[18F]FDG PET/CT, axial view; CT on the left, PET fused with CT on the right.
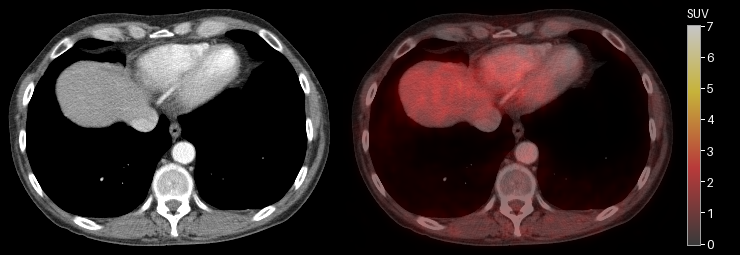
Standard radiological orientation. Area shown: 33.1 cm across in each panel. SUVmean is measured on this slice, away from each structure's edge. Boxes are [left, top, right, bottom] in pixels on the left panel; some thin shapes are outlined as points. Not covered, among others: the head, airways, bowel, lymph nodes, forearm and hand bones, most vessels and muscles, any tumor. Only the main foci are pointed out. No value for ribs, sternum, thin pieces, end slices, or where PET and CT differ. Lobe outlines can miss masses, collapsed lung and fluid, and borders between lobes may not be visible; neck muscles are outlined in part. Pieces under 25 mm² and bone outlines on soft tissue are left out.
Level of the lung bases and upper abdomen.
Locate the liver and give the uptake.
At [57, 62, 148, 125]; SUVmean 2.0.
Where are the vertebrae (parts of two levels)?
At [179, 188, 190, 210] and [157, 197, 168, 210] and [159, 211, 187, 235].
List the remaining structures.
Right deep back muscles: [117, 216, 168, 235]; SUVmean 0.9
Left lower lobe: [180, 56, 305, 209]; SUVmean 0.1, well below the liver
Inferior vena cava: [129, 108, 158, 132]; SUVmean 1.0, below the liver
Aorta: [172, 142, 194, 164]; SUVmean 1.1, below the liver
Sternum: [152, 30, 172, 36]
Left upper lobe: [226, 29, 281, 62]
Right lower lobe: [26, 48, 170, 216] and [77, 39, 108, 48]; SUVmean 0.4, well below the liver
Myocardium: [177, 43, 242, 109]; SUVmean 1.4, below the liver
Left ventricle: [203, 49, 234, 85]; SUVmean 0.8, below the liver
Right ventricle: [139, 42, 210, 89]; SUVmean 1.7, similar to the liver
Left ribs: [262, 33, 281, 52] and [300, 74, 308, 93] and [306, 119, 311, 141] and [294, 168, 305, 189] and [194, 196, 207, 209] and [252, 206, 273, 219]
Right ribs: [51, 39, 71, 58] and [23, 83, 33, 104] and [20, 131, 25, 152] and [29, 174, 42, 196] and [141, 197, 152, 210] and [75, 217, 102, 229]
Left deep back muscles: [179, 214, 238, 235]; SUVmean 0.9